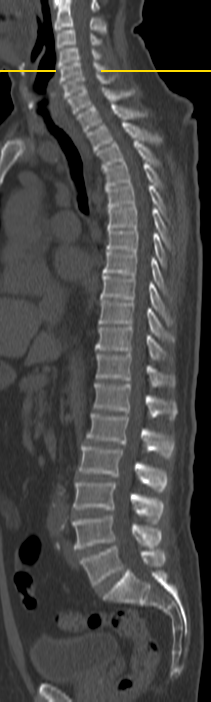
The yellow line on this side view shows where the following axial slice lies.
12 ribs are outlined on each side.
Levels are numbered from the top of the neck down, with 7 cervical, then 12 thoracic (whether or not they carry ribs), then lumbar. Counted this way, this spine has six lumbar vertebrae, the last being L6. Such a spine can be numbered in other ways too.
The line crosses the C5 vertebral body.
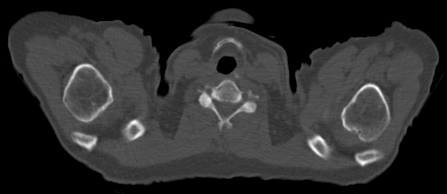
Axial CT, bone window.
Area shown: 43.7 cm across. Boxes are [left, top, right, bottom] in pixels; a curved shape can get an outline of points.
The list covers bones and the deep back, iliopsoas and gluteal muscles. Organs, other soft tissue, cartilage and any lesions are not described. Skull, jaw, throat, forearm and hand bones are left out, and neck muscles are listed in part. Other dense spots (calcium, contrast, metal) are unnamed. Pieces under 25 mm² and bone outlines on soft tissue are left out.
Anatomy:
C5 vertebra: outline 223,79 233,81 242,92 238,102 211,99 220,116 227,118 246,101 256,106 254,111 239,111 232,115 228,119 230,128 223,125 220,129 219,116 200,103 202,93 199,90 210,95 212,90 205,88 206,84 216,87 and [248, 90, 258, 97]
Left clavicle: [307, 133, 332, 158]
Right clavicle: [122, 118, 146, 140]
Left humerus: [340, 82, 390, 143]
Right humerus: [63, 63, 114, 122]
Left scapula: [356, 146, 381, 166]
Right scapula: [71, 131, 96, 150]
Left deep back muscles (part): [234, 126, 244, 135]